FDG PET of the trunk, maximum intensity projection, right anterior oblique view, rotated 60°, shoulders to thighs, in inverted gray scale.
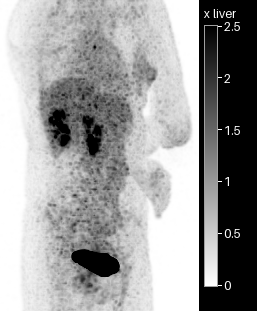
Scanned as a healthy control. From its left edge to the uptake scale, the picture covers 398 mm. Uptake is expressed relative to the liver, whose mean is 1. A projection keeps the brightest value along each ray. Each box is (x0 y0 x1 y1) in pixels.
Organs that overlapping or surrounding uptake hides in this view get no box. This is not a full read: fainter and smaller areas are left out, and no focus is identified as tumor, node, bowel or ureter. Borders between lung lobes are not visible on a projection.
Right kidney (44 101 83 150): peak above 2.5 times the liver's mean, the top of the scale. Left kidney (77 104 114 162): peak above 2.5 times the liver's mean, the top of the scale. Urinary bladder (73 249 120 277): peak above 2.5 times the liver's mean, the top of the scale.
There is also increased uptake at (71 249 81 262) on this projection (peak above 2.5 times the liver's mean, the top of the scale).